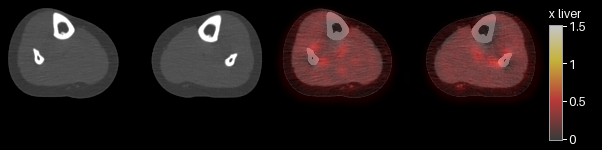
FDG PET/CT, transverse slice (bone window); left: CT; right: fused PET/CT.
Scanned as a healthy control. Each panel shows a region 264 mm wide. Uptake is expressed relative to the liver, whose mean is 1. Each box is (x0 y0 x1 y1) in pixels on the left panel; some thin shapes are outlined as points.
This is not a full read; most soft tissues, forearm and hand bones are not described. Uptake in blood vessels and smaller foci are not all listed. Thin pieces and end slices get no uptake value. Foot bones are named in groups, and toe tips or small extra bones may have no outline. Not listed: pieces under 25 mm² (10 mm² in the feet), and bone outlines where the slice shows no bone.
Lower legs.
| Structure | Location | Uptake |
|---|---|---|
| left fibula | (224 53 237 66) | - |
| right fibula | (33 48 44 64) | - |
| left tibia | (197 14 221 43) | mean uptake 0.1 times the liver's |
| right tibia | (52 12 74 40) | mean uptake 0.1 times the liver's |